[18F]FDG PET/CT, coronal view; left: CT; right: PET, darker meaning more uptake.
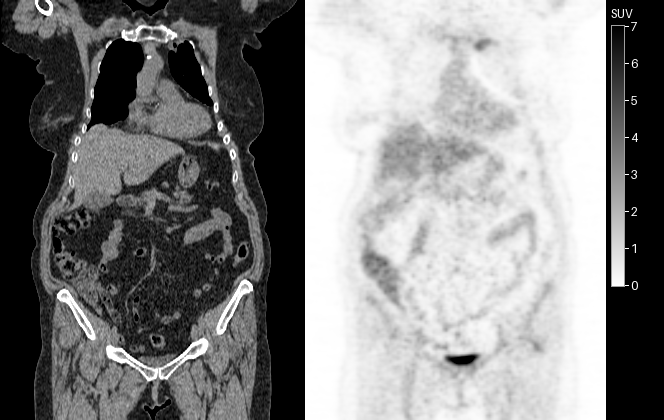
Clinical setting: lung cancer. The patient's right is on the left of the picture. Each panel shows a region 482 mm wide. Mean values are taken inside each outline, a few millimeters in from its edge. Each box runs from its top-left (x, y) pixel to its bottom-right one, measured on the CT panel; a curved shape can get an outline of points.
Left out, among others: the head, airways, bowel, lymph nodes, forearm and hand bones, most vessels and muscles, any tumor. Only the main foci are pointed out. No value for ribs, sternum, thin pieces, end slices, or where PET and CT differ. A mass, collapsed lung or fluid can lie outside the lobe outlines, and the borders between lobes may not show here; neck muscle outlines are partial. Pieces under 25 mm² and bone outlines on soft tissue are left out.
The plane lies in the middle of the trunk.
| Structure | Location | Uptake |
|---|---|---|
| urinary bladder | (139, 354) to (175, 366) | peak above SUV 7, the top of the scale |
| gallbladder | (82, 189) to (111, 209) | SUVmean 1.6 |
| liver | (70, 124) to (182, 209) | SUVmean 2.4 |
| right middle lobe | (87, 96) to (133, 128) | SUVmean 0.7 |
| left upper lobe | (168, 41) to (211, 104) | SUVmean 0.5 outside the focus |
| right upper lobe | (94, 39) to (142, 96) | SUVmean 0.5 |
| pancreas | (173, 189) to (191, 205) and (137, 187) to (155, 207) | SUVmean 1.5 |
| stomach | (178, 156) to (198, 186) | SUVmean 1.7 |
| myocardium | (176, 103) to (210, 132) | SUVmean 1.8 |
| right atrium | (127, 97) to (144, 125) | SUVmean 1.6 |
| left ventricle | (189, 111) to (205, 126) | - |
| right ventricle | (143, 90) to (196, 138) | SUVmean 1.8 |
| aorta | (136, 54) to (163, 102) | SUVmean 1.8 |
| left external iliac artery | (192, 324) to (196, 327) | - |
| right external iliac artery | (112, 326) to (116, 333) | - |
| left external iliac or femoral vein | (190, 328) to (197, 338) | - |
| right external iliac or femoral vein | (112, 334) to (118, 344) | - |
| portal and splenic vein | (149, 191) to (171, 201) and (121, 167) to (125, 170) | - |
| pulmonary artery | (157, 81) to (174, 91) | SUVmean 1.5 |
| left gluteus medius | (241, 300) to (254, 336) | SUVmean 0.9 |
| right gluteus medius | (56, 315) to (62, 333) | - |
| left gluteus minimus | (230, 300) to (245, 335) | SUVmean 0.8 |
| right gluteus minimus | (62, 304) to (78, 338) | SUVmean 1.1 |
| left iliopsoas | outline (232, 289) (235, 289) (234, 295) (219, 315) (211, 333) (200, 333) (197, 323) (200, 315) (221, 302) and (208, 351) to (227, 376) | SUVmean 0.9 |
| right iliopsoas | (81, 306) to (111, 348) and (79, 362) to (97, 380) | SUVmean 1.0 |
| left acetabulum and pubic bone | outline (200, 337) (207, 339) (205, 351) (195, 357) (185, 359) (175, 367) (167, 378) (159, 378) (159, 367) (177, 358) (190, 346) (192, 341) | SUVmean 1.9 |
| left ilium | outline (241, 279) (247, 279) (252, 285) (252, 290) (241, 294) (230, 318) (226, 322) (224, 331) (218, 335) (216, 328) (220, 315) (232, 301) | SUVmean 1.8 |
| right hip bone | outline (107, 345) (119, 347) (143, 366) (156, 369) (155, 378) (147, 380) (139, 370) (128, 363) (120, 363) (108, 357) (106, 353) | SUVmean 1.8 |
| right ilium | outline (61, 289) (67, 289) (73, 301) (89, 322) (94, 334) (92, 340) (82, 329) (70, 306) (58, 299) (57, 292) | SUVmean 1.7 |
| right humerus | (35, 0) to (52, 16) | SUVmean 0.8 |
| sternum | (135, 26) to (168, 40) | - |
| right ribs | (121, 30) to (135, 40) and (106, 41) to (111, 48) and (98, 64) to (99, 72) and (91, 90) to (93, 98) and (86, 109) to (90, 117) and (82, 124) to (85, 132) and (75, 137) to (79, 143) and (72, 152) to (76, 160) and (70, 176) to (73, 185) | - |
| left ribs | (168, 30) to (175, 38) and (190, 41) to (193, 46) and (201, 66) to (203, 74) and (208, 86) to (210, 95) and (214, 103) to (217, 111) and (218, 122) to (222, 130) and (223, 135) to (228, 143) and (230, 148) to (234, 158) and (233, 171) to (237, 181) | - |
A focus of increased uptake lies at the edge of the left upper lobe, at (170, 41) to (179, 48); peak SUV 3.9 in this picture.
There is also increased uptake at (64, 255) to (67, 258) (peak SUV 4.1 in this picture), outside the named organs.